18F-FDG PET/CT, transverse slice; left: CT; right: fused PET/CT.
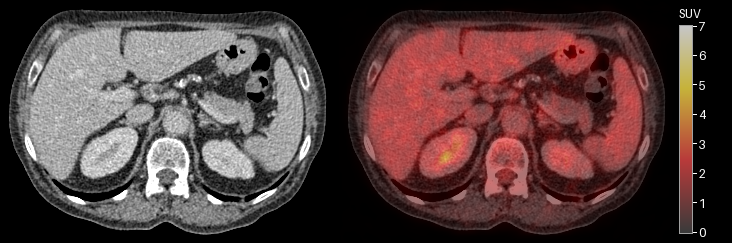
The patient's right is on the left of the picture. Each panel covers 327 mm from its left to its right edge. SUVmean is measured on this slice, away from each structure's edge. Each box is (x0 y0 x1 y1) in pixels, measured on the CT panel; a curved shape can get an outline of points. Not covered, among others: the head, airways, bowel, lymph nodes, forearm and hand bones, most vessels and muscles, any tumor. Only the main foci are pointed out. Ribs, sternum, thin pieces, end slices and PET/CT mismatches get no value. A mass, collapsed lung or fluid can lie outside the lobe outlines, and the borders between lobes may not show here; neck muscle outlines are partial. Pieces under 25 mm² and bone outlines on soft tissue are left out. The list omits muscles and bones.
Abdomen.
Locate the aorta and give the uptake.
At (162 111 187 133); mean SUV 1.4.
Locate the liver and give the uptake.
At (30 29 235 178); mean SUV 2.0.
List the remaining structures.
Right kidney: (80 128 136 178); mean SUV 2.4
IVC: (125 103 153 122); mean SUV 1.4
Portal or splenic vein: (90 86 136 102) and (199 100 236 122); mean SUV 1.6
Left adrenal: (197 112 218 127)
Left kidney: (202 139 253 178); mean SUV 1.9
Spleen: (245 59 303 170); mean SUV 1.9
Stomach with its contents: (216 40 255 73); mean SUV 2.1
Pancreas: (204 92 253 131); mean SUV 1.2
Right adrenal: (121 119 136 127)
Lower lobe of the right lung: (76 186 124 199)